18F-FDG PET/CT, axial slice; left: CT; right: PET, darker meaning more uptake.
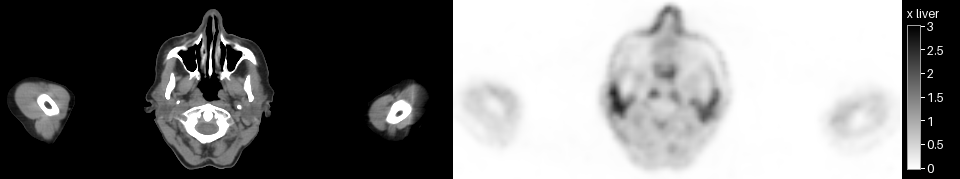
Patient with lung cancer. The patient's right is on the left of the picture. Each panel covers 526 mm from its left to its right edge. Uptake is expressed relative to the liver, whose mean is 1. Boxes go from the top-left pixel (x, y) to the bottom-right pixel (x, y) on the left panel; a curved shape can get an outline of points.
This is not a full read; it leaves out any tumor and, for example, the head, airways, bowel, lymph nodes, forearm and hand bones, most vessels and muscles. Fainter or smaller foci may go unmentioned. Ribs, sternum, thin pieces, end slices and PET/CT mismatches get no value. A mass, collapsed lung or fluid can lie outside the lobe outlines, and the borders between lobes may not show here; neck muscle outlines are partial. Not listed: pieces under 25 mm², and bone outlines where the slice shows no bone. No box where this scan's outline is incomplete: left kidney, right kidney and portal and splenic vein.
Level of the upper cervical spine.
On this slice:
- Left humerus: (387, 100) to (411, 122)
- Right humerus: (37, 94) to (58, 114)
- Cervical vertebrae (parts of two levels): (179, 105) to (229, 142) and (204, 111) to (212, 120)
There is a focus of increased uptake at the level of the upper neck, far right of the midline (peak uptake 2.6 times the liver's mean), at (155, 82) to (179, 117). A focus of increased uptake lies at the level of the upper neck, far left of the midline, at (238, 90) to (265, 122); peak uptake 2.0 times the liver's mean. A focus of increased uptake lies at the level of the upper neck, over 4 cm in front of the spine, near the midline, at (196, 7) to (224, 33); peak uptake 1.9 times the liver's mean. Focal uptake at the level of the upper neck, near the midline, in front of the spine, at (205, 65) to (222, 79): peak uptake 1.9 times the liver's mean. There is a focus of increased uptake at the level of the upper neck, near the midline, in front of the spine (peak uptake 1.9 times the liver's mean), at (197, 90) to (205, 97). Focal uptake at the level of the upper neck, over 4 cm in front of the spine, at (223, 27) to (227, 33): peak uptake 1.5 times the liver's mean.